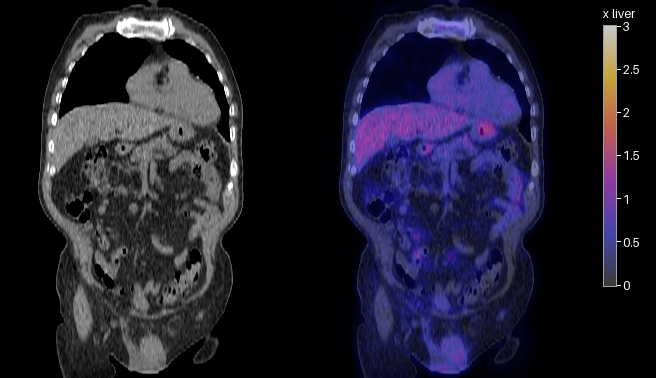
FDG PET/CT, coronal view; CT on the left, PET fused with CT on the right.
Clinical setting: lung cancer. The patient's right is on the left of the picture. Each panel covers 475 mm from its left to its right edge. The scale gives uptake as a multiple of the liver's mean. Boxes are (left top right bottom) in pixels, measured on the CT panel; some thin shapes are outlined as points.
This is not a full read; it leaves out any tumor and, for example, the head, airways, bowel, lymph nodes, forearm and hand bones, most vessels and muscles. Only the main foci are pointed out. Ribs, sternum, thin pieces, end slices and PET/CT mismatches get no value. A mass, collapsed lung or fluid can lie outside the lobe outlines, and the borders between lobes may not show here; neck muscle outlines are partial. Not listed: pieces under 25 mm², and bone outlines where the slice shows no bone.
The plane lies in the front part of the trunk.
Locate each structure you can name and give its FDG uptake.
The urinary bladder is at (134 297 146 308). Gallbladder at (86 137 97 146). Liver (54 103 177 171): here 1.0 times the whole liver's mean. Right middle lobe, (60 69 131 115), mean uptake 0.2 times the liver's. Left upper lobe, outline 165,41 183,41 189,47 194,47 195,50 205,56 207,65 211,66 213,71 216,72 219,83 223,87 224,99 228,106 227,127 229,140 226,140 224,134 219,130 220,122 222,121 222,109 214,87 207,80 203,80 202,77 195,74 186,61 177,58 176,55 170,55 168,50 165,49, mean uptake 0.2 times the liver's. Right upper lobe, (74 34 150 71), mean uptake 0.2 times the liver's. The pancreas is at (131 137 177 161), mean uptake 0.7 times the liver's. The stomach is at (169 122 194 143), mean uptake 1.0 times the liver's. Myocardium, (172 81 220 124), mean uptake 0.7 times the liver's. The right atrium is at (126 69 156 105), mean uptake 0.7 times the liver's. Left ventricle, (185 87 214 118), mean uptake 0.7 times the liver's. The right ventricle is at (154 66 193 115), mean uptake 0.7 times the liver's. Portal and splenic vein at (143 153 161 158) and (119 128 123 130). Pulmonary artery: (170 62 178 65). The sternum is at (127 19 168 40). Right ribs at (97 34 101 40) and (82 47 85 55) and (69 62 74 71) and (62 78 67 86) and (56 94 60 102) and (52 112 56 124) and (49 141 52 152). Left ribs at (187 41 194 46) and (206 56 210 61) and (218 72 221 80) and (224 87 228 96) and (230 106 233 115) and (230 128 234 140) and (231 159 236 168).